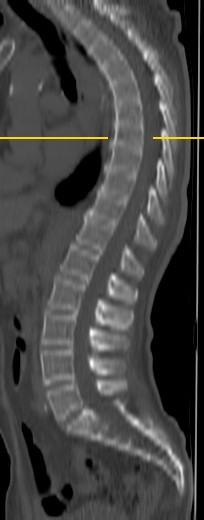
Sagittal CT along the spine; the yellow line, broken over the vertebra, marks the level of the next picture.
The line runs through the body of T8.
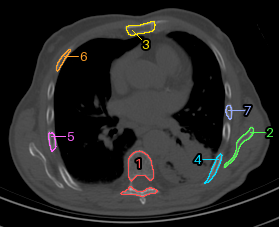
Axial CT, bone window.
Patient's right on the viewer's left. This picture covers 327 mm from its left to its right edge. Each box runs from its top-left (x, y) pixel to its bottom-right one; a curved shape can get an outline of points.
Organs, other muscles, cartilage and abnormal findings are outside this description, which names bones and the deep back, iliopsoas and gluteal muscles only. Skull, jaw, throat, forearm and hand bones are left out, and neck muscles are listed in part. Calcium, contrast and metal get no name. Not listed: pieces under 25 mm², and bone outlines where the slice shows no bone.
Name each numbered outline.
1: T8 vertebra
2: left scapula
3: sternum
4: left 8th rib
5: right 7th rib
6: right 4th rib
7: left 6th rib
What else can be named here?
Part of T7: (140, 197) to (144, 202)
Left 4th rib: (212, 47) to (225, 70)
Left 5th rib: (225, 84) to (230, 98)
Left 7th rib: (223, 124) to (229, 141)
Right 5th rib: (47, 83) to (53, 98)
Right 6th rib: (47, 108) to (52, 124)
Right 8th rib: (59, 167) to (80, 190)
Right scapula: outline (31, 143) (44, 156) (47, 171) (62, 184) (62, 187) (59, 187) (49, 177) (43, 162) (31, 154) (29, 151) (29, 145)
Left deep back muscles: (147, 194) to (178, 206)
Right deep back muscles: (104, 195) to (137, 207)